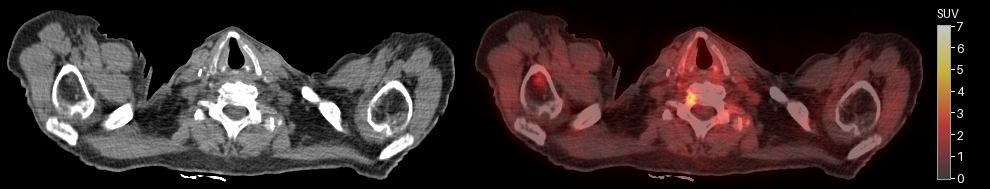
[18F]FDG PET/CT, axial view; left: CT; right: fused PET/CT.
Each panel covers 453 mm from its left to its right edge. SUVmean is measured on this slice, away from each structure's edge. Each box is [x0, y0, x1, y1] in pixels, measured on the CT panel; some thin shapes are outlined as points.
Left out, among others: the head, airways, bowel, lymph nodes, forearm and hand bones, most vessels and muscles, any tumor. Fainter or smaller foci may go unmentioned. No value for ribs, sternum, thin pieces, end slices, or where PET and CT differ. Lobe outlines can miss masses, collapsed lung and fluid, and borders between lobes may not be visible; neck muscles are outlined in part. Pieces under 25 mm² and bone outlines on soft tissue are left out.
The slice passes through the thoracic inlet.
Anatomy and uptake:
- Left deep back muscles: [239, 126, 268, 153]; SUVmean 1.3
- Right deep back muscles: [195, 120, 223, 148]; SUVmean 1.3
- Left clavicle: [320, 102, 345, 131] and [303, 88, 317, 100]; SUVmean 1.0
- Right clavicle: [101, 105, 131, 129]; SUVmean 1.1
- Left humerus: [367, 80, 411, 135]; SUVmean 0.6
- Right humerus: [52, 64, 93, 118]; SUVmean 1.1
- Left scapula: [381, 130, 412, 157]; SUVmean 0.7
- Right scapula: [47, 113, 76, 143]; SUVmean 0.8
- Vertebrae (parts of three levels): [222, 82, 255, 91] and outline 219,89 230,95 252,95 255,91 254,107 268,106 272,113 262,113 260,121 244,125 234,137 230,137 224,125 210,114 210,109 199,104 201,100 208,100 215,105 and [195, 109, 201, 117] and [266, 118, 274, 128]